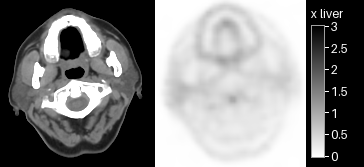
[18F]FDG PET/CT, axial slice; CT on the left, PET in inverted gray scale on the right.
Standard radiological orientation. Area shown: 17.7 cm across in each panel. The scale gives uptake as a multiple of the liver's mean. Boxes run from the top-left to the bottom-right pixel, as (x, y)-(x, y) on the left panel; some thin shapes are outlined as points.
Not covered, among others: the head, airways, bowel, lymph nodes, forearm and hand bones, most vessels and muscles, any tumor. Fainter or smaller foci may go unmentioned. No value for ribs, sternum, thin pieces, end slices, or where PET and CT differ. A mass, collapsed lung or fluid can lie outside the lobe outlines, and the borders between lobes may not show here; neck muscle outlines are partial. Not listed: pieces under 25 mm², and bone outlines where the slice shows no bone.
Level of the upper cervical spine.
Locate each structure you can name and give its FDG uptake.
Cervical vertebrae (parts of two levels): (42, 81)-(110, 117) and (71, 85)-(79, 96); mean uptake 0.4 times the liver's